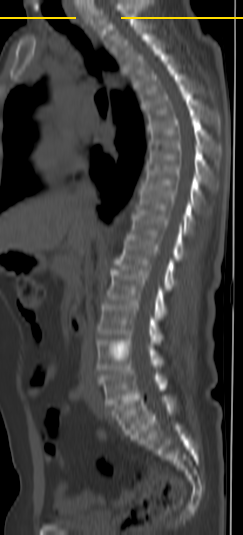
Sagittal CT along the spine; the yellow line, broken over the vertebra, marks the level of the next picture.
The line runs through the body of T1.
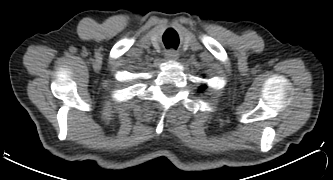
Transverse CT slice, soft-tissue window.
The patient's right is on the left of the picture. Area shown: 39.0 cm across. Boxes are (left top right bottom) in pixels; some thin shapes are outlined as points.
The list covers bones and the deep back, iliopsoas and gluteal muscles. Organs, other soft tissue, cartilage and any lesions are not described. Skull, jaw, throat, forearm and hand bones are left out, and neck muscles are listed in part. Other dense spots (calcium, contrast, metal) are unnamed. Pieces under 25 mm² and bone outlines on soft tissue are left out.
[{"structure": "part of C7", "location": "(159 61 182 70)"}, {"structure": "T1", "location": "(155 72 186 88) and (158 93 182 108)"}, {"structure": "part of T2", "location": "(139 87 160 99) and (178 93 197 112) and (156 116 162 133)"}, {"structure": "left rib 1", "location": "(189 77 223 88)"}, {"structure": "left rib 2", "location": "(198 103 209 109)"}, {"structure": "right rib 1", "location": "(116 72 150 80)"}, {"structure": "right rib 2", "location": "(115 84 145 100)"}, {"structure": "left clavicle", "location": "(204 38 227 62)"}, {"structure": "right clavicle", "location": "(110 40 131 60)"}, {"structure": "left humerus", "location": "(260 74 291 113)"}, {"structure": "right humerus", "location": "(54 67 75 84)"}, {"structure": "left scapula", "location": "(240 100 276 122) and (261 127 276 150)"}, {"structure": "right scapula", "location": "(51 80 90 138)"}, {"structure": "left paraspinal muscles", "location": "(167 106 189 130)"}, {"structure": "right paraspinal muscles", "location": "(134 101 159 128)"}]